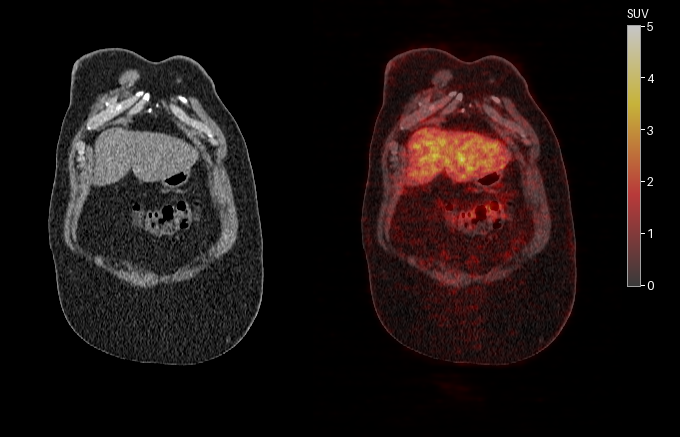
[18F]FDG PET/CT, coronal view; left: CT; right: fused PET/CT.
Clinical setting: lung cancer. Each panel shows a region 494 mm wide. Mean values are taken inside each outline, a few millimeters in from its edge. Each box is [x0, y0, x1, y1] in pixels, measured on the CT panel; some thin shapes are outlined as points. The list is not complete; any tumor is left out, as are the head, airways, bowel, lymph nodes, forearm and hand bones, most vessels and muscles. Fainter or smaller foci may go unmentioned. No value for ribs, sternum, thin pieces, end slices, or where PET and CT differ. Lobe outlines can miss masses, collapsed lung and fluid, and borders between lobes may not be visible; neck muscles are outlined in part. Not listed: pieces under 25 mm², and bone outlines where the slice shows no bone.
The plane lies in the front part of the trunk.
[{"structure": "liver", "location": "[94, 128, 196, 185]", "uptake": "SUVmean 2.4"}, {"structure": "stomach", "location": "[161, 169, 189, 187]", "uptake": "SUVmean 0.8, well below the liver"}]